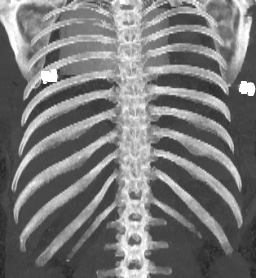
Thick-slab coronal CT projection of the posterior ribs.
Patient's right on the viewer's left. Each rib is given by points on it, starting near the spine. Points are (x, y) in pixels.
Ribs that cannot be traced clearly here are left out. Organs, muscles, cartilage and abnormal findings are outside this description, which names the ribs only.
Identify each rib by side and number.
Right 1st rib: (74, 2)
Left 2nd rib: (153, 5)
Right 3rd rib: (98, 22) (77, 20) (57, 25)
Left 3rd rib: (156, 20)
Right 4th rib: (100, 38) (79, 38) (58, 43)
Left 4th rib: (158, 34) (178, 28) (199, 28)
Right 5th rib: (100, 54) (79, 57) (58, 64)
Left 5th rib: (158, 52) (179, 47) (200, 49)
Right 6th rib: (101, 74) (80, 79) (60, 86)
Left 6th rib: (159, 70) (180, 69) (201, 73)
Right 7th rib: (102, 94) (82, 99) (61, 108)
Left 7th rib: (160, 90) (181, 93) (202, 98)
Right 8th rib: (103, 115) (83, 126) (62, 136)
Left 8th rib: (161, 111) (182, 114) (204, 123)
Right 9th rib: (104, 139) (83, 155) (63, 167)
Left 9th rib: (162, 133) (183, 140) (204, 149)
Right 10th rib: (104, 162) (84, 182) (63, 198)
Left 10th rib: (163, 154) (184, 164) (205, 177)
Right 11th rib: (105, 188) (83, 216) (62, 237)
Left 11th rib: (163, 176) (184, 195) (204, 216)
Right 12th rib: (104, 214) (83, 238)
Left 12th rib: (163, 206) (183, 220)